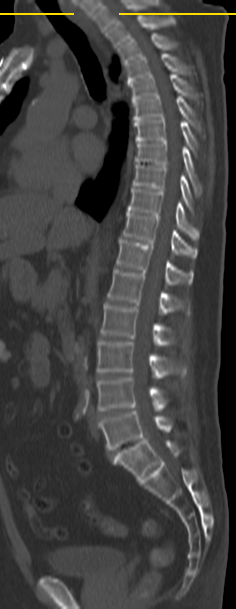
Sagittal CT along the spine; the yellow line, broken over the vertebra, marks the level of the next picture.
The line crosses the T1 vertebral body.
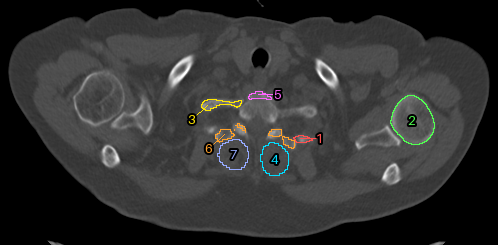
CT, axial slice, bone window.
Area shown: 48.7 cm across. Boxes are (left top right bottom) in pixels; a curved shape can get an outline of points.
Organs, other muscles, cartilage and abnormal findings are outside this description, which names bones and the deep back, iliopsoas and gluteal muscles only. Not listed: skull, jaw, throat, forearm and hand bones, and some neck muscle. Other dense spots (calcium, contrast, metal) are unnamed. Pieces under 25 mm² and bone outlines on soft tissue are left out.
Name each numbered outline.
1: left 2nd rib
2: left humerus
3: right 1st rib
4: left deep back muscles
5: C7 vertebra
6: T2 vertebra
7: right deep back muscles
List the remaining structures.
T1 vertebra: (239 102 276 122) and (232 125 247 136)
Left 1st rib: (296 105 317 116)
Right 2nd rib: (204 126 220 133)
Left clavicle: (314 58 337 89)
Right clavicle: (168 53 195 88)
Right humerus: (73 70 124 126)
Left scapula: (356 123 403 149) and (381 162 400 184)
Right scapula: (108 97 152 134) and (101 144 119 167)